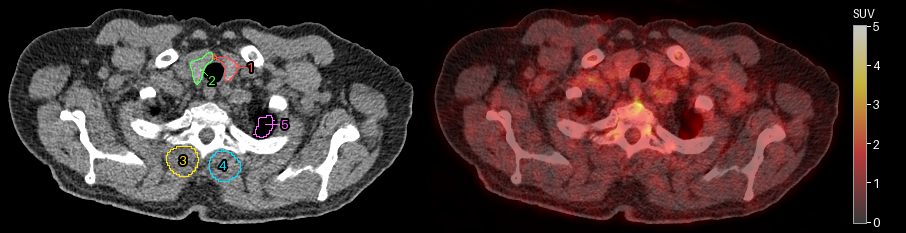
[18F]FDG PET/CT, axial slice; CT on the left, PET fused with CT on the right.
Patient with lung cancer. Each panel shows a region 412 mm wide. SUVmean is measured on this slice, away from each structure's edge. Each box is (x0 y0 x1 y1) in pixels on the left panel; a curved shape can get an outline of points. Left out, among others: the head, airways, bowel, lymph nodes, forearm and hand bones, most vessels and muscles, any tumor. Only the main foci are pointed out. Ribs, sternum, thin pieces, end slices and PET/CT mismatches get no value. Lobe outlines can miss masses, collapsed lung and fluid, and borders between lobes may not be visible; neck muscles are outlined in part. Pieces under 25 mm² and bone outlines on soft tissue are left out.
Level of the thoracic inlet.
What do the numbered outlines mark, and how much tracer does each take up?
1: left thyroid lobe, SUVmean 1.6
2: right thyroid lobe, SUVmean 1.6
3: right deep back muscles, SUVmean 1.0
4: left deep back muscles, SUVmean 0.9
5: left upper lobe
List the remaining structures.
Left clavicle: (240 45 263 66); SUVmean 1.9
Right clavicle: (155 49 178 67); SUVmean 1.7
Left scapula: outline 345,124 353,126 358,137 338,148 323,199 318,198 321,179 316,172 279,178 291,168 319,165 327,155 333,134; SUVmean 1.0
Right scapula: outline 64,110 79,110 84,114 88,138 96,149 122,157 132,155 140,163 106,156 96,158 93,163 95,179 88,182 89,154 80,140 77,125 71,120 61,119; SUVmean 1.1
Vertebrae (parts of two levels): (192 103 226 122) and outline 192,123 203,125 198,129 197,137 204,146 215,137 212,126 222,125 243,153 219,145 203,156 191,142 173,145 167,141 170,135 182,134 191,128; SUVmean 2.0
Right ribs: (141 88 154 97) and (166 111 190 128) and (132 120 162 137)
Left ribs: (269 97 286 110) and outline 228,120 255,140 285,137 285,142 269,153 247,150 230,133